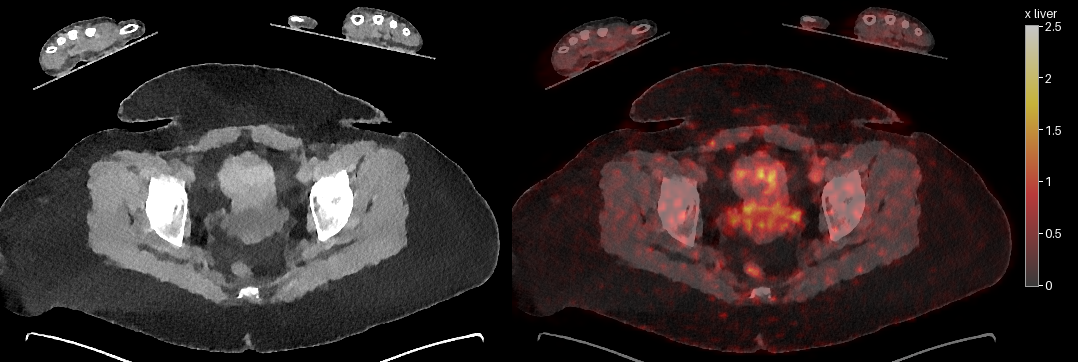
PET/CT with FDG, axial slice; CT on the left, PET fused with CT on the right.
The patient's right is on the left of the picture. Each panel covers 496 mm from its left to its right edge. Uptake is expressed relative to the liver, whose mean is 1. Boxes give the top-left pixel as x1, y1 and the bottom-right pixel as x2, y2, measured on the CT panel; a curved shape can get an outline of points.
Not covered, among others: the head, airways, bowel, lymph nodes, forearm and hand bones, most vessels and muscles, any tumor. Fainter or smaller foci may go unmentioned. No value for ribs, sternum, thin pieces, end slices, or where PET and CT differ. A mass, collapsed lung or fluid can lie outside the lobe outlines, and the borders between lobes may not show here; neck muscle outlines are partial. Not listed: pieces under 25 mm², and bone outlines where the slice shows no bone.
Pelvis.
The left external iliac or femoral artery is at x1=309 y1=157 x2=317 y2=164. Right external iliac or femoral artery at x1=172 y1=160 x2=183 y2=169. Left external iliac or femoral vein: x1=298 y1=163 x2=311 y2=181. Right external iliac or femoral vein: x1=181 y1=166 x2=194 y2=179. Left gluteus maximus outline 401,214 404,238 393,252 329,279 305,295 281,298 280,288 294,271 373,236: about 0.2 x liver. Right gluteus maximus outline 94,225 144,253 208,274 219,283 223,298 215,301 114,261 95,247 92,241: about 0.2 x liver. Left gluteus medius x1=357 y1=160 x2=404 y2=238: about 0.3 x liver. Right gluteus medius x1=89 y1=173 x2=137 y2=241: about 0.3 x liver. The left gluteus minimus is at x1=349 y1=165 x2=368 y2=229, about 0.2 x liver. The right gluteus minimus is at outline 127,182 131,182 136,191 153,235 141,229 127,207 124,199, about 0.2 x liver. The left iliopsoas muscle is at x1=311 y1=145 x2=359 y2=176, about 0.2 x liver. Right iliopsoas muscle, x1=137 y1=156 x2=182 y2=181, about 0.2 x liver. Left iliac bone and acetabulum, x1=310 y1=170 x2=352 y2=240, about 0.4 x liver. The right iliac bone and acetabulum are at x1=146 y1=178 x2=186 y2=246, about 0.4 x liver. Sacrum: x1=239 y1=287 x2=258 y2=297.